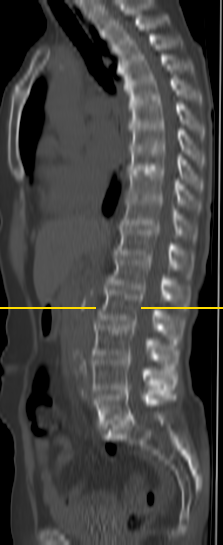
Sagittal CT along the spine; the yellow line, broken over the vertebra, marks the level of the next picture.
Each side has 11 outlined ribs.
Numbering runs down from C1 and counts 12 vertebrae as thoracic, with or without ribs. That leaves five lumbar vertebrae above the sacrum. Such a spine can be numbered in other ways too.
Level: L2.
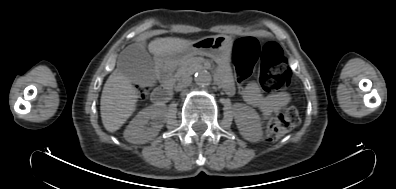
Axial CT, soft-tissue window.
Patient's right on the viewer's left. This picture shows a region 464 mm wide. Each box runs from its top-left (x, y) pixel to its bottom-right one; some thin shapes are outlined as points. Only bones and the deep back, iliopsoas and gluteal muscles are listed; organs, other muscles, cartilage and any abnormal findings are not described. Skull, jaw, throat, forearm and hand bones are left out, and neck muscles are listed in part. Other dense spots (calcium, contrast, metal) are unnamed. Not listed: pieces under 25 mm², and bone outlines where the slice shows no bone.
Part of L1: (197, 155) to (203, 164). The L2 vertebra is at (163, 92) to (233, 143). The left rib 8 is at (291, 63) to (299, 72). Left rib 9: (305, 79) to (310, 89). The left rib 10 is at (307, 102) to (311, 113). Left rib 11 at (282, 136) to (289, 141). Right rib 9: (95, 78) to (99, 88). Right rib 10: (92, 103) to (94, 111). Right rib 11: (112, 137) to (117, 143). Left paraspinal muscles: (206, 140) to (249, 168). The right paraspinal muscles are at (144, 140) to (195, 169). Left psoas muscle: (222, 101) to (230, 127). Right psoas muscle: (166, 104) to (177, 127).